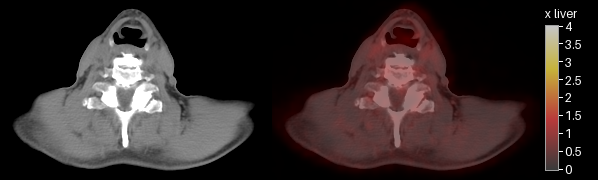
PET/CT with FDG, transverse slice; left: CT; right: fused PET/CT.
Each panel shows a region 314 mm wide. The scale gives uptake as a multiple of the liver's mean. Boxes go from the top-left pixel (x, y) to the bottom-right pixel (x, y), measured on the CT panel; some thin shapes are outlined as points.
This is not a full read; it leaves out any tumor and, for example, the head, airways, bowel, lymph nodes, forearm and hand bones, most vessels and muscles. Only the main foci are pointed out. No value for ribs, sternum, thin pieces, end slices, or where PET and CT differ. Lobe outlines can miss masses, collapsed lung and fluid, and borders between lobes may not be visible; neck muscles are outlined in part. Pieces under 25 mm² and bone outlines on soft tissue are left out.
The slice passes through the lower neck.
The left deep back muscles (part) are at (129, 114) to (154, 142), mean uptake 0.4 times the liver's. Right deep back muscles (part) (93, 109) to (117, 143): mean uptake 0.4 times the liver's. Vertebrae (parts of four levels) (115, 55) to (140, 65) and (103, 64) to (141, 85) and (145, 75) to (152, 80) and (93, 83) to (116, 106) and (132, 84) to (157, 108) and (88, 98) to (103, 108) and (139, 100) to (161, 112) and (116, 110) to (133, 146): mean uptake 0.5 times the liver's. The right rib is at (83, 99) to (87, 105).